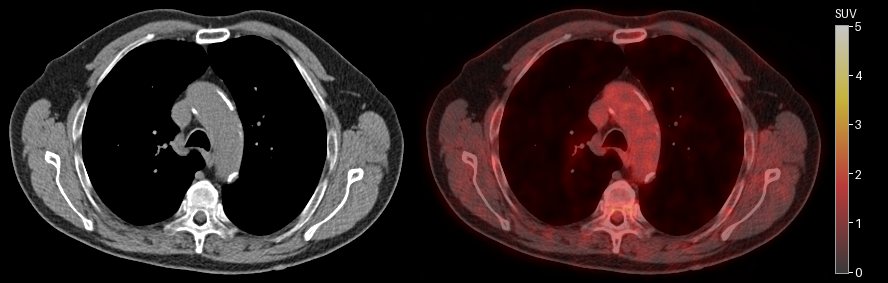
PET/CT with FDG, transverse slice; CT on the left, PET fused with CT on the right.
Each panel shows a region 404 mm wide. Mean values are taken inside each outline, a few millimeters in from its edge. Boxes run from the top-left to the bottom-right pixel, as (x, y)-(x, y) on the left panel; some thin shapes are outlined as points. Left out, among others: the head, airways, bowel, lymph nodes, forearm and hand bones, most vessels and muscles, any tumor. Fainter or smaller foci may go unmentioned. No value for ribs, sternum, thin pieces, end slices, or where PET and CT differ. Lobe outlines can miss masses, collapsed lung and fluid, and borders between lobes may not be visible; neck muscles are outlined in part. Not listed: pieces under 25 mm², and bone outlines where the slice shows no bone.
The slice passes through the chest.
[{"structure": "left lower lobe", "location": "(224, 169)-(313, 234)", "uptake": "SUVmean about 0.3"}, {"structure": "left upper lobe", "location": "(208, 37)-(326, 188)", "uptake": "SUVmean about 0.4"}, {"structure": "right upper lobe", "location": "(82, 41)-(209, 223)", "uptake": "SUVmean about 0.4"}, {"structure": "aorta", "location": "(188, 83)-(243, 180)", "uptake": "SUVmean about 1.5"}, {"structure": "left deep back muscles", "location": "(205, 235)-(238, 256)", "uptake": "SUVmean about 0.9"}, {"structure": "right deep back muscles", "location": "(157, 232)-(193, 251)", "uptake": "SUVmean about 0.8"}, {"structure": "left scapula", "location": "outline (355, 168) (362, 170) (361, 178) (350, 184) (346, 199) (338, 210) (306, 239) (306, 232) (326, 218) (343, 200) (348, 172)"}, {"structure": "right scapula", "location": "outline (47, 152) (59, 157) (59, 184) (74, 208) (90, 221) (90, 229) (86, 228) (81, 217) (60, 191) (56, 182) (56, 168) (45, 159)"}, {"structure": "sternum", "location": "(196, 28)-(229, 43)"}, {"structure": "vertebrae (parts of two levels)", "location": "(190, 181)-(216, 196) and (165, 191)-(230, 239) and (196, 238)-(203, 251)", "uptake": "SUVmean about 1.3"}, {"structure": "right ribs", "location": "(97, 40)-(142, 83) and (73, 104)-(86, 139) and outline (76, 157) (81, 160) (86, 169) (90, 183) (90, 197) (96, 206) (91, 202) (80, 182) (76, 168) and (178, 202)-(185, 214)"}, {"structure": "left ribs", "location": "(294, 60)-(324, 108) and (327, 134)-(336, 168) and outline (324, 183) (321, 199) (310, 216) (296, 230) (282, 237) (301, 220) (302, 212) (308, 201) (317, 187) and (217, 206)-(227, 221)"}]